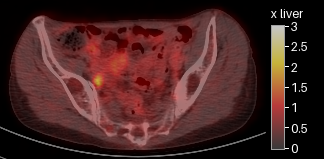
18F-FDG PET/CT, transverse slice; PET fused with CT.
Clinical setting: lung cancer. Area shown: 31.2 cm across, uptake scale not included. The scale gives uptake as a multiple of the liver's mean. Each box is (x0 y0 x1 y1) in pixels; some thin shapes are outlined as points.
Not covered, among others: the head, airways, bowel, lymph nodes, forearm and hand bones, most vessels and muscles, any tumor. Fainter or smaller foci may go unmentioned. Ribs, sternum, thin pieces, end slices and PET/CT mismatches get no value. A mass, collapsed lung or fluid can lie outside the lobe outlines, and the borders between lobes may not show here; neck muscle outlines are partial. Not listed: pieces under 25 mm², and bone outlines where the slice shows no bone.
Pelvic level.
| Structure | Location | Uptake |
|---|---|---|
| right iliac artery | (89 63 94 67) | - |
| left iliac vein | (173 59 181 69) | - |
| right iliac vein | (90 66 96 70) | - |
| left gluteus maximus | outline 234,85 239,86 239,92 227,113 182,135 172,134 172,129 198,105 | mean uptake 0.3 times the liver's |
| right gluteus maximus | outline 29,96 37,97 92,123 104,133 105,138 40,117 29,105 | mean uptake 0.4 times the liver's |
| left gluteus medius | (203 24 245 96) | mean uptake 0.3 times the liver's |
| right gluteus medius | outline 22,44 27,46 37,71 66,96 68,105 33,94 22,87 16,71 16,52 | mean uptake 0.4 times the liver's |
| left gluteus minimus | (207 22 227 80) | - |
| right gluteus minimus | outline 32,32 37,36 41,59 56,78 58,85 48,79 33,60 | - |
| left iliopsoas | (182 17 209 65) | mean uptake 0.3 times the liver's |
| right iliopsoas | (52 44 85 73) | mean uptake 0.4 times the liver's |
| left ilium | outline 212,17 215,18 216,32 215,60 192,103 176,118 175,90 184,74 201,56 | mean uptake 0.4 times the liver's |
| right ilium | outline 37,17 43,17 43,27 56,61 65,70 90,84 97,109 95,122 84,117 75,108 60,80 44,62 39,35 32,24 | mean uptake 0.5 times the liver's |
| sacrum | outline 93,88 106,117 114,123 147,123 148,131 154,132 159,127 155,123 168,110 172,110 168,132 154,134 142,145 126,137 124,134 128,130 124,127 118,128 115,134 108,135 98,125 98,109 | mean uptake 0.5 times the liver's |